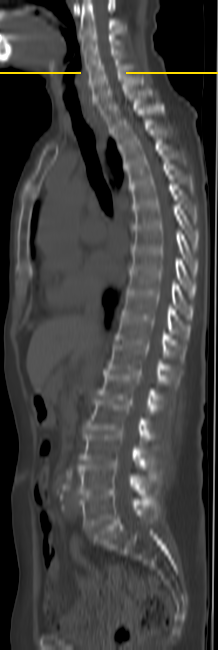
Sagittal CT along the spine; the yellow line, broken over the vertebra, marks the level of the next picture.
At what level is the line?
Level: C5.
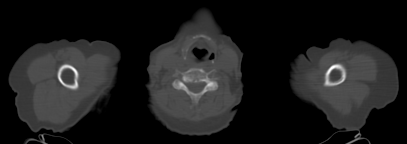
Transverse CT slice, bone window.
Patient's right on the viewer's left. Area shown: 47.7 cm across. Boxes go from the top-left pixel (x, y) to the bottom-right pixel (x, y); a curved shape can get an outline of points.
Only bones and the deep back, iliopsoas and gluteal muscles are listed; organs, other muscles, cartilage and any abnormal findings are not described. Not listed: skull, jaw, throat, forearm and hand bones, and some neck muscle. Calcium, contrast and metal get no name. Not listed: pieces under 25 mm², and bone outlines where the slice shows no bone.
Structures:
- C5 vertebra: (173, 68) to (219, 102)
- Part of C6: (174, 80) to (185, 86)
- Left humerus: (324, 64) to (346, 86)
- Right humerus: (57, 63) to (78, 89)
- Left deep back muscles (part): (202, 101) to (212, 110)
- Right deep back muscles (part): (175, 102) to (184, 110)